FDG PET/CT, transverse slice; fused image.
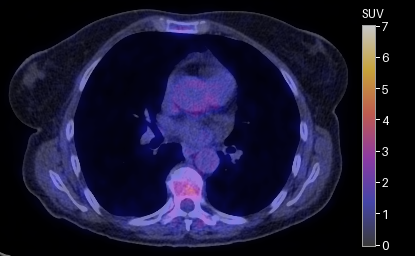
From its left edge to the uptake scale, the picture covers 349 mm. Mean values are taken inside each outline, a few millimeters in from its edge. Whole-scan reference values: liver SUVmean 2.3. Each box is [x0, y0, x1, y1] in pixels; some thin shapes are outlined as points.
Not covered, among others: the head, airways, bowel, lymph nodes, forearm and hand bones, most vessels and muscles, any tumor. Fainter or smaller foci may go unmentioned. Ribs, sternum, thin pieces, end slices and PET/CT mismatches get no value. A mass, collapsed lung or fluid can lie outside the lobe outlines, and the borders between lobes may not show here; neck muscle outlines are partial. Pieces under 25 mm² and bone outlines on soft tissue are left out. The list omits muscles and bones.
Thoracic level.
[{"structure": "left lower lobe", "location": "[206, 144, 295, 214]", "uptake": "SUVmean 0.4, well below the liver"}, {"structure": "right lower lobe", "location": "[75, 134, 182, 216]", "uptake": "SUVmean 0.4, well below the liver"}, {"structure": "right middle lobe", "location": "[75, 68, 164, 136]", "uptake": "SUVmean 0.3, well below the liver"}, {"structure": "left upper lobe", "location": "[202, 35, 299, 151]", "uptake": "SUVmean 0.3, well below the liver"}, {"structure": "right upper lobe", "location": "[85, 32, 202, 88]", "uptake": "SUVmean 0.3, well below the liver"}, {"structure": "left atrium", "location": "[177, 120, 207, 142]", "uptake": "SUVmean 1.2, below the liver"}, {"structure": "right atrium", "location": "[163, 72, 176, 97]"}, {"structure": "aorta", "location": "[172, 77, 207, 110] and [195, 149, 219, 173]", "uptake": "SUVmean 1.6, below the liver"}, {"structure": "main pulmonary artery", "location": "[208, 69, 234, 103]", "uptake": "SUVmean 1.5, below the liver"}]